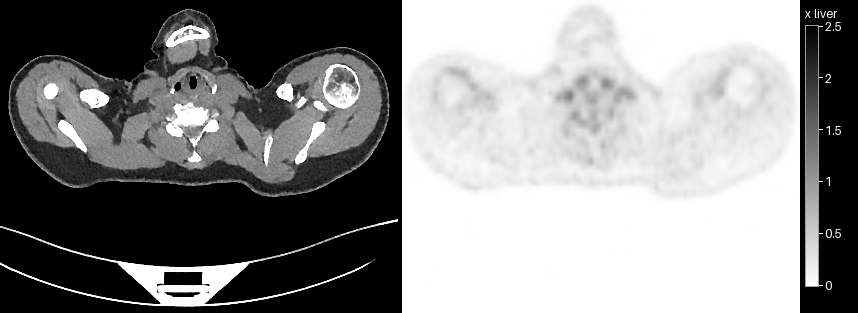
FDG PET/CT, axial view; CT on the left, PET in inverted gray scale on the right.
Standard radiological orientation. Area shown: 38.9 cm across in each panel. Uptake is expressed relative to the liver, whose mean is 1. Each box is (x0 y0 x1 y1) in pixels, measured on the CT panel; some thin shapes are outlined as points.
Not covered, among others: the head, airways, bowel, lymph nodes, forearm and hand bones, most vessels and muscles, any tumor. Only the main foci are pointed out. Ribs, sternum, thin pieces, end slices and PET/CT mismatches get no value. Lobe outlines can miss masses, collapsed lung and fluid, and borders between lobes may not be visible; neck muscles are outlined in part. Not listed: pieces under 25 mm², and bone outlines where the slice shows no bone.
Level of the lower cervical spine.
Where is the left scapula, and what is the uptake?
At (297 90 333 112) and outline 317,121 324,122 324,131 311,142 304,160 295,164 295,158 311,134 312,124 and (268 142 273 157); about 0.3 x liver.
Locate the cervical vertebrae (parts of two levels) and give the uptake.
At (175 105 208 126) and outline 211,120 217,120 217,127 205,130 195,145 195,150 200,159 198,161 188,161 193,152 188,137 197,139 and (167 123 183 133) and (167 127 180 135); about 0.6 x liver.
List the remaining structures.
Left paraspinal muscles (part): (201 134 229 159); about 0.3 x liver
Right clavicle: (79 90 110 108)
Right paraspinal muscles (part): (158 136 186 159); about 0.3 x liver
Right scapula: outline 60,121 69,122 72,125 87,148 87,154 64,132 60,131
Left clavicle: (277 84 291 98)
Left humerus: (323 64 359 108); about 0.1 x liver
Right humerus: (39 79 64 104); about 0.2 x liver